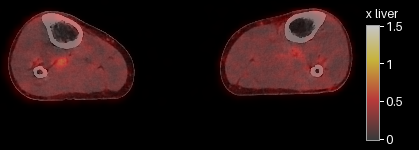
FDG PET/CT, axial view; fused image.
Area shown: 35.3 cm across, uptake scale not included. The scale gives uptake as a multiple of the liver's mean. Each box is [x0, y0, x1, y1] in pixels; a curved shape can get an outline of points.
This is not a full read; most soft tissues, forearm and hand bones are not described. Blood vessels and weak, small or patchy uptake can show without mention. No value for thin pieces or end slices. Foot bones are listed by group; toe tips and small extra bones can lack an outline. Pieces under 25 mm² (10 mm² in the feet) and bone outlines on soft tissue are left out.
Lower legs.
Anatomy and uptake:
Left fibula: [311, 65, 322, 76]
Right fibula: [34, 65, 47, 78]
Left tibia: [285, 10, 325, 42]; mean uptake 0.1 times the liver's
Right tibia: [42, 13, 82, 48]; mean uptake 0.1 times the liver's